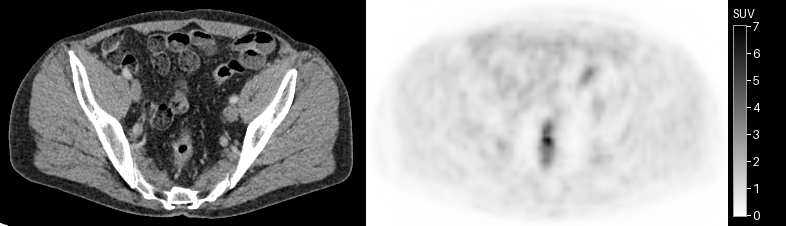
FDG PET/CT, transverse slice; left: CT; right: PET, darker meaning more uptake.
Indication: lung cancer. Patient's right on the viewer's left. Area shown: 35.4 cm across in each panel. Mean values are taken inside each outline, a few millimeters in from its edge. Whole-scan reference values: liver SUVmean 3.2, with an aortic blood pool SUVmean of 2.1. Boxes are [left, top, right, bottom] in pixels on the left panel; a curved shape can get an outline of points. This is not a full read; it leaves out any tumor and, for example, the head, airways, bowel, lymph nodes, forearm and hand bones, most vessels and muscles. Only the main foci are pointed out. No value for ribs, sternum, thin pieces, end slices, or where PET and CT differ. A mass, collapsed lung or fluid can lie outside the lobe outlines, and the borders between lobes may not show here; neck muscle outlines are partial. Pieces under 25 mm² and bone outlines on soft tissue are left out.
The slice passes through the pelvis.
[{"structure": "left iliac artery", "location": "[230, 95, 237, 103]"}, {"structure": "right iliac artery", "location": "[123, 69, 131, 78]"}, {"structure": "left external iliac vein", "location": "[224, 104, 238, 122]"}, {"structure": "right iliac vein", "location": "[130, 79, 140, 100]"}, {"structure": "left gluteus maximus", "location": "outline 323,146 332,161 331,168 323,174 273,186 242,202 224,203 226,196 269,167", "uptake": "mean SUV 0.8"}, {"structure": "right gluteus maximus", "location": "outline 39,138 92,159 137,193 137,202 119,199 97,186 42,168 36,160 36,141", "uptake": "mean SUV 0.7"}, {"structure": "left gluteus medius", "location": "[264, 69, 334, 162]", "uptake": "mean SUV 1.0"}, {"structure": "right gluteus medius", "location": "[30, 66, 103, 154]", "uptake": "mean SUV 0.8"}, {"structure": "left gluteus minimus", "location": "outline 307,69 314,72 314,78 305,106 283,131 276,132 276,126 295,98 298,78", "uptake": "mean SUV 0.7"}, {"structure": "right gluteus minimus", "location": "outline 59,58 65,58 68,64 72,91 92,129 73,117 59,94 56,82", "uptake": "mean SUV 0.9"}, {"structure": "left iliopsoas muscle", "location": "[238, 56, 295, 118]", "uptake": "mean SUV 0.9"}, {"structure": "right iliopsoas muscle", "location": "[78, 50, 129, 115]", "uptake": "mean SUV 0.8"}, {"structure": "left iliac bone", "location": "outline 292,69 295,70 295,82 288,111 232,185 247,127 272,102 284,76", "uptake": "mean SUV 0.9"}, {"structure": "right iliac bone", "location": "outline 69,52 83,66 98,105 122,127 131,156 132,180 129,182 113,165 95,124 79,102", "uptake": "mean SUV 1.1"}, {"structure": "sacrum", "location": "outline 226,178 229,185 214,200 204,200 197,208 189,208 189,202 173,203 172,208 166,208 159,200 165,200 167,195 164,192 173,187 197,192 195,197 203,200 and [133, 169, 157, 199]", "uptake": "mean SUV 0.9"}]